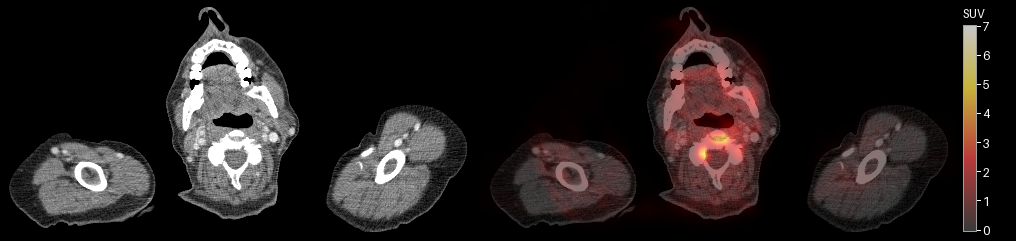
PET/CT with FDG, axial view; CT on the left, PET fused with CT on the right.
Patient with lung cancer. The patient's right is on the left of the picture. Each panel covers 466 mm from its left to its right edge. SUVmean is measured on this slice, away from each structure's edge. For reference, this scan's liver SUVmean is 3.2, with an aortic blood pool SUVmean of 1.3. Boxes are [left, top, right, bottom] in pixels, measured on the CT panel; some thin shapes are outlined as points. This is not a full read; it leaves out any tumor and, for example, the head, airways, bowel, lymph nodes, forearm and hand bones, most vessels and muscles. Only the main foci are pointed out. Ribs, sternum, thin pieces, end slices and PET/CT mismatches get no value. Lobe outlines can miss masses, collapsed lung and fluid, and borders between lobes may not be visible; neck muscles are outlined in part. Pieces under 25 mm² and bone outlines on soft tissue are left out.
Level of the middle cervical spine.
Left humerus at [375, 150, 404, 183]. Right humerus [75, 162, 107, 191]: SUVmean 0.6. Cervical vertebrae (parts of three levels): [230, 130, 243, 135] and [209, 136, 260, 161] and [249, 154, 260, 159] and outline 256,156 258,156 255,159 260,160 260,161 256,162 255,164 253,164 252,162 249,161 248,167 245,168 243,172 241,173 241,175 238,177 238,182 240,183 240,188 236,188 232,184 232,180 227,175 227,171 225,170 221,161 218,162 217,164 215,164 212,161 212,160 214,160 215,162 218,162 221,159 221,161 224,162 224,164 228,166 230,169 232,169 233,171 237,171 245,163 248,162 249,160 254,159.